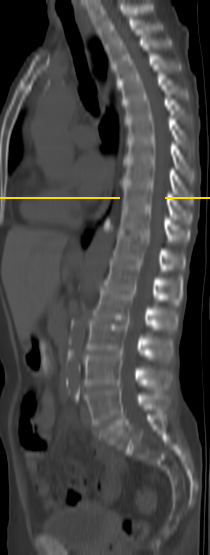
The yellow line on this side view shows where the following axial slice lies.
The line runs through the body of T10.
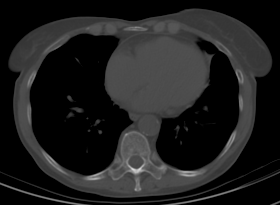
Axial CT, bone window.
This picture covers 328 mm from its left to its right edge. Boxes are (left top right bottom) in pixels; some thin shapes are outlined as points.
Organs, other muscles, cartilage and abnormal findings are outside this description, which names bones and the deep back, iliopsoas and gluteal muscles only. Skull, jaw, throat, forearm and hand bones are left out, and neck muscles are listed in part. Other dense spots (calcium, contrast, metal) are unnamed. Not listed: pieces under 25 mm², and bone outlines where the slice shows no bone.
Part of T9 at (135 177 140 190). T10: (111 131 162 179). Sternum: (127 26 144 30). Left paraspinal muscles: (141 176 180 190). The right paraspinal muscles are at (101 176 133 191). The right ribs are at (44 44 57 53) and (27 71 35 88) and (27 104 30 124) and (42 150 67 175) and (116 158 120 163) and (83 171 105 180). Left ribs at (217 43 231 56) and (236 70 243 84) and (239 96 242 110) and (220 131 235 157) and (172 170 203 176).